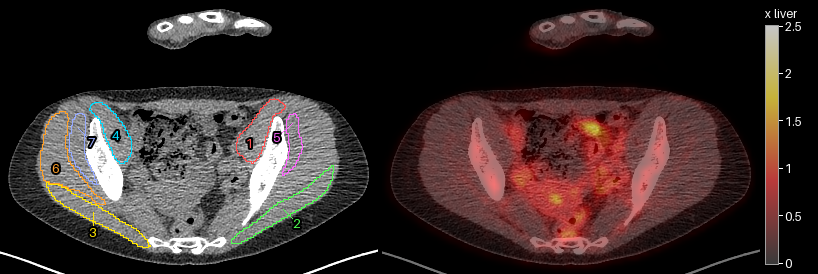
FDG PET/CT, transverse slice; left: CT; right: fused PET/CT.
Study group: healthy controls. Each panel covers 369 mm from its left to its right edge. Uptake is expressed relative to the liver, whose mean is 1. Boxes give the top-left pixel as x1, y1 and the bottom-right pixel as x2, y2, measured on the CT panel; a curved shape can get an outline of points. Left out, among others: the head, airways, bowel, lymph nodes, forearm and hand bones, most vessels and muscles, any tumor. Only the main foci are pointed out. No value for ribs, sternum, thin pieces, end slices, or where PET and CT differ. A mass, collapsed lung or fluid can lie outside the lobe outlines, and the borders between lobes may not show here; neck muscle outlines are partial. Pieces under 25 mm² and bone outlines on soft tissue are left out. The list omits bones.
The slice passes through the pelvis.
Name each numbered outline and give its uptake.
1: left iliopsoas, mean uptake 0.4 times the liver's
2: left gluteus maximus, mean uptake 0.3 times the liver's
3: right gluteus maximus, mean uptake 0.3 times the liver's
4: right iliopsoas, mean uptake 0.3 times the liver's
5: left gluteus minimus, mean uptake 0.3 times the liver's
6: right gluteus medius, mean uptake 0.3 times the liver's
7: right gluteus minimus, mean uptake 0.3 times the liver's
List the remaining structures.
Left external iliac artery: x1=236 y1=130 x2=242 y2=138
Right external iliac artery: x1=128 y1=127 x2=136 y2=136
Left iliac vein: x1=231 y1=141 x2=238 y2=155
Right iliac vein: x1=132 y1=136 x2=139 y2=150
Left gluteus medius: x1=277 y1=108 x2=333 y2=195; mean uptake 0.2 times the liver's